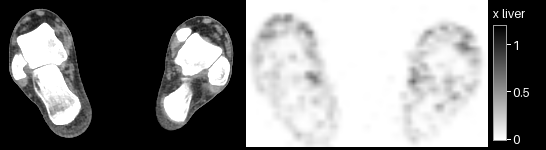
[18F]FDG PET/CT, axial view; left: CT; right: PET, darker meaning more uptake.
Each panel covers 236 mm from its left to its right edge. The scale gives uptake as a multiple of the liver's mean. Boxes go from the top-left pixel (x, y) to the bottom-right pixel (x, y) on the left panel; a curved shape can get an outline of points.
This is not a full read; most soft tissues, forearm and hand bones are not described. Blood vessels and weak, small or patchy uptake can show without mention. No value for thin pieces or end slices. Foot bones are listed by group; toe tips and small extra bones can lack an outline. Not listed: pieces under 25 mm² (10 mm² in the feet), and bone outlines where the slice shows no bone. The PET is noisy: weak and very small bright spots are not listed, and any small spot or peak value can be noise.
Ankle or foot level.
The left fibula is at (207, 57) to (229, 85), mean uptake 0.1 times the liver's. The right fibula is at (12, 53) to (27, 78), mean uptake 0.1 times the liver's. The left tibia is at (175, 28) to (191, 44). The left tarsal bones are at (175, 32) to (222, 80) and (163, 84) to (190, 121), mean uptake 0.1 times the liver's. Right tarsal bones (17, 23) to (79, 124): mean uptake 0.1 times the liver's.